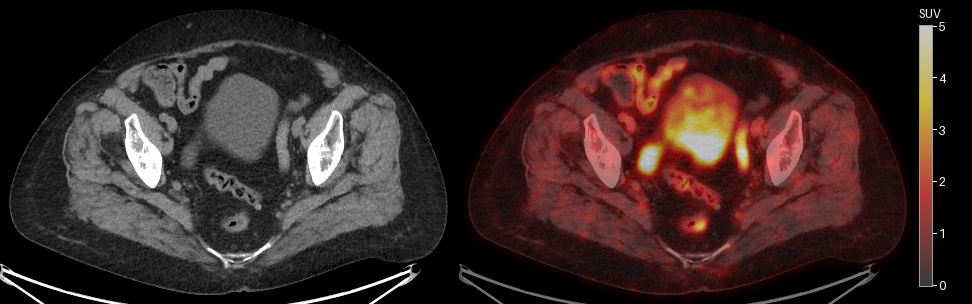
PET/CT with FDG, axial slice; CT on the left, PET fused with CT on the right.
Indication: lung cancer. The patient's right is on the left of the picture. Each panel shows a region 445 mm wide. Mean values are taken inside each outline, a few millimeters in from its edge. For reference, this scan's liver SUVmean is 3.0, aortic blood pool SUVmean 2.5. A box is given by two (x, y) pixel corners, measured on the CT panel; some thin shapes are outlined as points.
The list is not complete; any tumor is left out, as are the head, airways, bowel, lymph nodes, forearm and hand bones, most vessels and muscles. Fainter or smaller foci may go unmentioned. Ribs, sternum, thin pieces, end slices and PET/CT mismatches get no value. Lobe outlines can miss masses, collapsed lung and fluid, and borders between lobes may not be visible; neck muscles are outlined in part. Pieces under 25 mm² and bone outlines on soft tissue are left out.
The slice passes through the pelvis.
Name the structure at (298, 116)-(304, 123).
Left external iliac artery.
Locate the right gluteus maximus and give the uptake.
Outline (74, 180) (108, 191) (172, 222) (206, 253) (207, 260) (193, 262) (81, 217) (73, 210) (70, 200) (70, 186); mean SUV 0.8.
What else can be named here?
Left external iliac vein: (291, 120)-(300, 136)
Right iliac bone: (124, 114)-(161, 187); mean SUV 1.3
Left iliac bone: (307, 111)-(343, 184); mean SUV 1.3
Sacrum: outline (268, 243) (269, 247) (255, 256) (240, 262) (230, 262) (227, 266) (218, 256) (208, 250) (208, 248) (224, 255) (252, 254)
Right gluteus minimus: (100, 115)-(135, 177); mean SUV 0.9
Left gluteus minimus: outline (360, 109) (368, 112) (360, 146) (346, 169) (336, 176) (350, 139) (351, 116); mean SUV 0.8
Right gluteus medius: (69, 120)-(117, 184); mean SUV 0.9
Left gluteus maximus: outline (395, 181) (400, 192) (400, 205) (389, 219) (341, 231) (290, 257) (270, 256) (286, 234) (327, 206); mean SUV 0.7
Left iliopsoas muscle: outline (338, 93) (345, 96) (350, 105) (334, 110) (318, 134) (304, 144) (301, 140) (304, 125); mean SUV 0.9
Right external iliac artery: (159, 113)-(167, 121)
Left gluteus medius: (334, 109)-(396, 194); mean SUV 1.0
Right iliopsoas muscle: outline (125, 99) (160, 124) (166, 134) (164, 150) (155, 148) (134, 115) (118, 108); mean SUV 0.9
Right external iliac vein: (166, 118)-(176, 131)
Bladder: (209, 86)-(275, 152); peak above the display maximum of SUV 5
Increased uptake in or close to the bladder lies at (220, 131)-(263, 161); peak above the display maximum of SUV 5.
Further areas of uptake in the abdomen or pelvis: (181, 148)-(198, 170) and (280, 146)-(286, 159); brightest of these: peak above the display maximum of SUV 5.